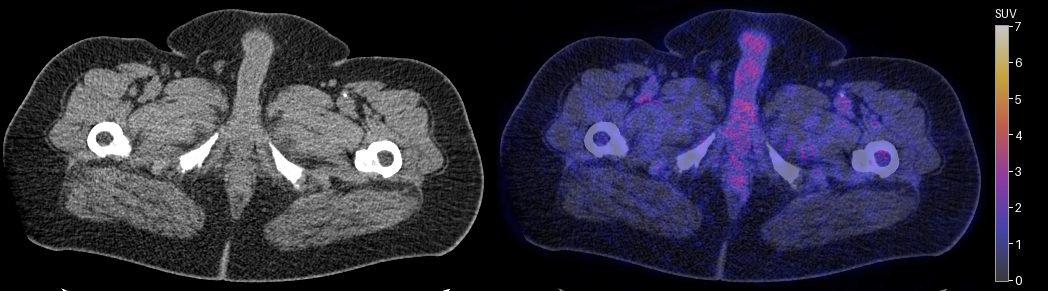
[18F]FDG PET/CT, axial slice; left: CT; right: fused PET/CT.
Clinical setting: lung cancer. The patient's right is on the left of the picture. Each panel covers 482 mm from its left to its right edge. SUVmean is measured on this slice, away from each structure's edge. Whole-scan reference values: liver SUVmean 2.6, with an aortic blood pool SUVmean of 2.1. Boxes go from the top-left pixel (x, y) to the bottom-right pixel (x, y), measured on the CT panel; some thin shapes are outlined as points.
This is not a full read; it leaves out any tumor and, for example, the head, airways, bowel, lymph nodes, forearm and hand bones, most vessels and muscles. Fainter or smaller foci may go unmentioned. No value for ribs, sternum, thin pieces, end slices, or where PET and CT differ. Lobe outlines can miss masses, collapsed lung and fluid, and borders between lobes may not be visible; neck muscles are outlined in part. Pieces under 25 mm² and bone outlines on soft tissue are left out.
The slice passes through the pelvis.
Anatomy and uptake:
Left gluteus maximus: (269, 190) to (414, 247); mean SUV 0.6
Right gluteus maximus: (69, 170) to (200, 234); mean SUV 0.6
Left ischiopubic ramus and ischium: outline (269, 142) (284, 159) (302, 170) (302, 175) (296, 181) (297, 186) (277, 169); mean SUV 0.9
Right ischiopubic ramus and ischium: outline (215, 133) (216, 140) (200, 162) (200, 166) (184, 169) (183, 172) (180, 166) (181, 156) (205, 144); mean SUV 0.9
Left femur: (355, 140) to (401, 177); mean SUV 1.4
Right femur: (87, 121) to (131, 156); mean SUV 1.1